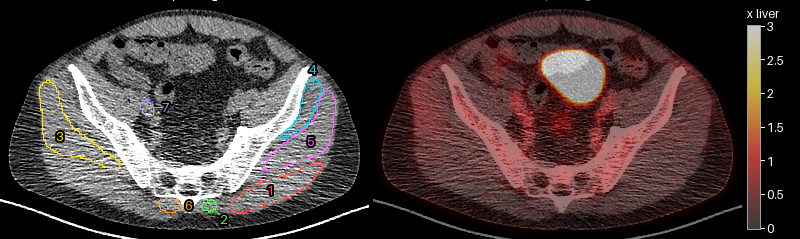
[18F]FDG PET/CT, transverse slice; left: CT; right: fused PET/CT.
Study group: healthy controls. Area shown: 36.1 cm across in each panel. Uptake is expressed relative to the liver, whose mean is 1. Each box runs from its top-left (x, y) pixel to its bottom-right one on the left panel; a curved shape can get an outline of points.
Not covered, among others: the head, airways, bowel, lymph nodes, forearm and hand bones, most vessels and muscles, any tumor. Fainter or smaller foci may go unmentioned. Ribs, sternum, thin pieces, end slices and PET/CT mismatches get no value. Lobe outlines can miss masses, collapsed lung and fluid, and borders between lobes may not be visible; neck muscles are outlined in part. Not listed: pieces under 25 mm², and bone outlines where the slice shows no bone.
The slice passes through the pelvis.
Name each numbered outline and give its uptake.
1: left gluteus maximus, mean uptake 0.2 times the liver's
2: left deep back muscles
3: right gluteus medius, mean uptake 0.5 times the liver's
4: left gluteus minimus, mean uptake 0.3 times the liver's
5: left gluteus medius, mean uptake 0.3 times the liver's
6: right deep back muscles, mean uptake 0.2 times the liver's
7: right iliac vein
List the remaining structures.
Left iliac artery: (234, 88) to (242, 96)
Right iliac artery: (137, 91) to (147, 99)
Left iliac vein: (227, 96) to (238, 113)
Right gluteus maximus: outline (46, 148) (138, 188) (152, 205) (152, 212) (143, 215) (125, 209) (66, 183) (54, 175) (46, 163); mean uptake 0.2 times the liver's
Right gluteus minimus: outline (62, 74) (72, 82) (79, 109) (101, 131) (107, 144) (99, 143) (80, 129) (66, 112) (59, 87); mean uptake 0.3 times the liver's
Left iliopsoas: (239, 65) to (299, 124); mean uptake 0.3 times the liver's
Right iliopsoas: (80, 65) to (136, 119); mean uptake 0.3 times the liver's
Left ilium: outline (305, 67) (309, 67) (312, 73) (301, 91) (295, 119) (264, 148) (249, 175) (231, 192) (231, 157) (240, 143) (239, 131) (256, 127) (272, 117) (284, 104); mean uptake 0.7 times the liver's
Right ilium: outline (70, 65) (75, 65) (87, 79) (105, 110) (129, 125) (146, 160) (146, 183) (137, 184) (110, 139) (83, 113); mean uptake 0.7 times the liver's
Sacrum: outline (236, 134) (239, 143) (230, 157) (229, 184) (224, 185) (219, 195) (199, 199) (187, 212) (179, 199) (154, 195) (154, 188) (148, 186) (147, 160) (142, 145) (158, 162) (156, 176) (161, 186) (172, 188) (177, 184) (170, 168) (210, 167) (230, 149); mean uptake 0.6 times the liver's
There is increased uptake at (169, 50) to (231, 103) (peak above 3 times the liver's mean, the top of the scale).